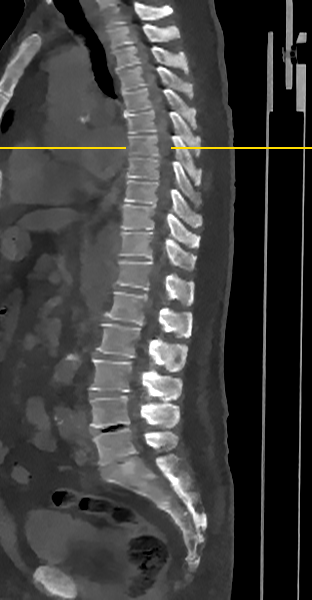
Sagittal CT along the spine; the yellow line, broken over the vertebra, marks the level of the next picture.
The slice is at T7.
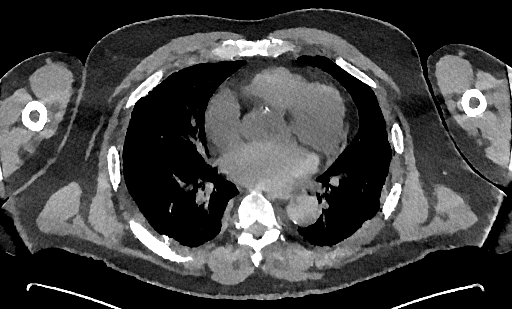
Transverse CT slice, soft-tissue window.
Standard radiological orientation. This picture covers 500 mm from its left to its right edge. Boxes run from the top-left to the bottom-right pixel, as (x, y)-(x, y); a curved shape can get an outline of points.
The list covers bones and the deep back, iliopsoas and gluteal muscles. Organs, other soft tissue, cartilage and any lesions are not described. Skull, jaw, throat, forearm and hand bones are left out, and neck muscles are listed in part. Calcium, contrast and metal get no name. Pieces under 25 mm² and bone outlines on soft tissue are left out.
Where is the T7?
At (238, 192)-(276, 227) and (238, 234)-(277, 252).
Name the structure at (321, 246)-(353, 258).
Left rib 8.
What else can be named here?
Left rib 6: (392, 125)-(402, 153)
Left paraspinal muscles: (263, 245)-(307, 272)
Sternum: (237, 40)-(270, 55)
Left rib 5: (338, 59)-(376, 87)
Left rib 7: (383, 185)-(400, 218)
Right humerus: (21, 101)-(46, 130)
Right rib 7: outline (131, 222) (145, 229) (158, 242) (165, 243) (175, 256) (194, 257) (185, 261) (172, 261) (158, 255) (135, 235)
Part of T6: (252, 253)-(260, 265)
Right paraspinal muscles: (212, 246)-(251, 272)
Right rib 5: outline (157, 72) (160, 72) (159, 81) (140, 96) (134, 104) (126, 107) (132, 92)
Left humerus: (462, 88)-(487, 115)
Right rib 6: (107, 148)-(119, 190)